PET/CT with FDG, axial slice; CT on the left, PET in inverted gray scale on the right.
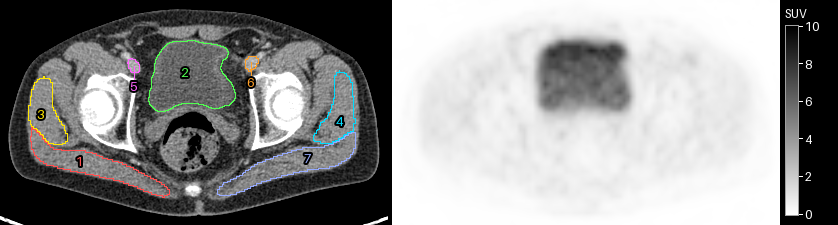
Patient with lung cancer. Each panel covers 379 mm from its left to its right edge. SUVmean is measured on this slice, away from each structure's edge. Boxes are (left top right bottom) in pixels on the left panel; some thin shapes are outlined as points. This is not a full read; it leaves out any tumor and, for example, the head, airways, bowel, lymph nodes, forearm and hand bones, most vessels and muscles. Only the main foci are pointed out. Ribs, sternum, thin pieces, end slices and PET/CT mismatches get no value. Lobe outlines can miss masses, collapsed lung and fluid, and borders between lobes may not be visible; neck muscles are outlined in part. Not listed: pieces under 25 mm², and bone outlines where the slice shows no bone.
Pelvic level.
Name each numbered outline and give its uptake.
1: right gluteus maximus, mean SUV 0.7
2: bladder, SUV up to 8.7 here
3: right gluteus medius, mean SUV 0.9
4: left gluteus medius, mean SUV 0.9
5: right external iliac or femoral vein
6: left external iliac or femoral vein
7: left gluteus maximus, mean SUV 0.7
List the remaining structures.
Left external iliac or femoral artery: (257 52 266 58)
Right external iliac or femoral artery: (120 52 130 58)
Left gluteus minimus: (300 69 329 132); mean SUV 0.8
Right gluteus minimus: outline 63,84 67,85 73,112 87,137 73,131 60,111 57,96; mean SUV 1.1
Left iliopsoas muscle: (260 44 313 72); mean SUV 1.1
Right iliopsoas muscle: (76 44 124 74); mean SUV 0.8
Left iliac bone and acetabulum: (248 72 304 149); mean SUV 0.7
Right iliac bone and acetabulum: (82 73 136 152); mean SUV 0.7
Coccyx or lowest sacrum: (185 182 199 195)
Left femur: (271 88 306 121)
Right femur: (78 89 116 126); mean SUV 0.6